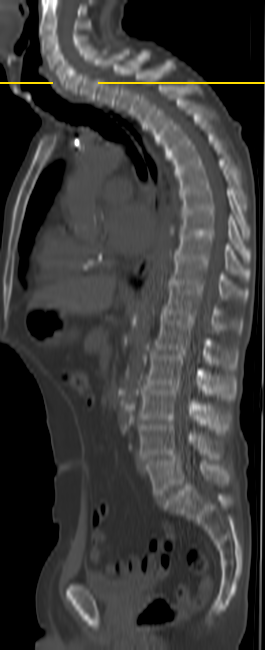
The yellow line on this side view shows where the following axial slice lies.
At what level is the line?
The line runs through the body of C6.
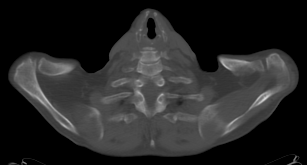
Transverse CT slice, bone window.
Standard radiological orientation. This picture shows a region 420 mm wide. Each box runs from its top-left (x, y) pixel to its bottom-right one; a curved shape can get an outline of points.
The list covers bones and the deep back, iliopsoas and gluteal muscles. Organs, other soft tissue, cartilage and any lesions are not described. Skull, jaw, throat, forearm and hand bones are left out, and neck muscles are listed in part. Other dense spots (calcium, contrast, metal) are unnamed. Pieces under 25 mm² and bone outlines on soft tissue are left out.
Labeled structures:
- C6 vertebra: (132, 49) to (168, 62)
- Part of C7: (123, 62) to (170, 75)
- Part of T1: (126, 75) to (164, 89)
- Part of T2: (130, 90) to (167, 116)
- Part of T3: (125, 114) to (135, 122) and (164, 114) to (175, 122) and (151, 141) to (154, 145)
- Left 1st rib: (170, 77) to (191, 83)
- Left 2nd rib: (166, 94) to (202, 100)
- Left 3rd rib: (176, 111) to (195, 121)
- Right 1st rib: (111, 78) to (129, 86)
- Right 2nd rib: (102, 92) to (133, 103)
- Right 3rd rib: (113, 115) to (124, 120)
- Left clavicle: (221, 58) to (263, 73)
- Right clavicle: (38, 60) to (72, 74)
- Left scapula: outline (272, 54) (276, 54) (282, 60) (287, 70) (281, 89) (251, 109) (235, 127) (223, 134) (222, 127) (216, 123) (200, 124) (200, 115) (206, 107) (216, 105) (219, 117) (224, 123) (228, 123) (245, 112) (262, 92) (275, 86) (278, 81) (271, 78) (266, 60)
- Right scapula: outline (29, 59) (36, 64) (34, 75) (39, 88) (49, 102) (75, 127) (76, 132) (61, 124) (44, 105) (20, 85) (18, 76) (26, 69) (18, 67) and (91, 109) to (102, 137)
- Left deep back muscles: (154, 115) to (173, 139)
- Right deep back muscles: (128, 107) to (146, 140)